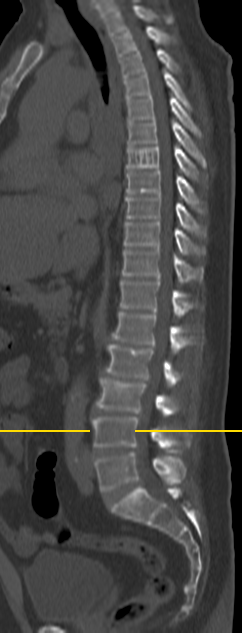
The yellow line on this side view shows where the following axial slice lies.
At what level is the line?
The line runs through the body of L4.
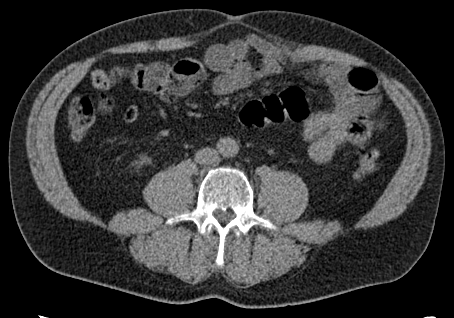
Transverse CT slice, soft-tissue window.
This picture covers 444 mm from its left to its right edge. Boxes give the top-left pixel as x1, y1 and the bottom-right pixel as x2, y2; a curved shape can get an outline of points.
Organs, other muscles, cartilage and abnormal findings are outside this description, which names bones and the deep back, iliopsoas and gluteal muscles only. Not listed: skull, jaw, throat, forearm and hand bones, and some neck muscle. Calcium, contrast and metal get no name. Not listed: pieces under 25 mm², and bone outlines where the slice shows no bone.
L4 vertebra: outline 219,168 235,169 244,175 252,191 253,213 275,228 254,223 242,231 233,223 224,235 221,264 216,260 220,234 215,223 210,220 200,233 192,219 168,222 196,210 202,181 208,172. The left deep back muscles are at x1=228 y1=232 x2=302 y2=282. Right deep back muscles at x1=134 y1=226 x2=216 y2=279. Left psoas: x1=257 y1=169 x2=305 y2=219. Right psoas at x1=146 y1=161 x2=196 y2=213.